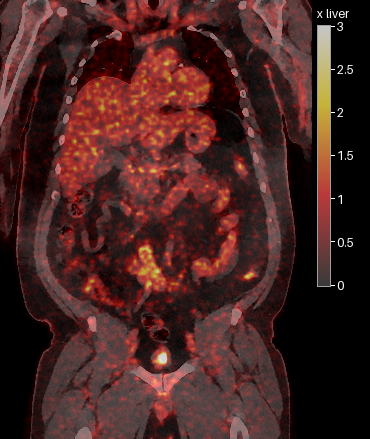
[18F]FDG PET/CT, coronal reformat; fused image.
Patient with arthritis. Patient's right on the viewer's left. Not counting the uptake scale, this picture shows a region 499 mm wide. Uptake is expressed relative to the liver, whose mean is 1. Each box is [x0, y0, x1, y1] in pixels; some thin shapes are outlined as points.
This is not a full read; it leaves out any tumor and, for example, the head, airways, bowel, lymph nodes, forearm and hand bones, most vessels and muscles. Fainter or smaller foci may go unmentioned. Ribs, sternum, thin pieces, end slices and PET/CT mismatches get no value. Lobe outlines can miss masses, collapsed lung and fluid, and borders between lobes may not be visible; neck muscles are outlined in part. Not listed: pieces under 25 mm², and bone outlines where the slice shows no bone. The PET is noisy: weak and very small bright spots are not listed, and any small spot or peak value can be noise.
The plane lies in the middle of the trunk.
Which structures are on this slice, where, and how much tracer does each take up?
The bladder is at [154, 356, 169, 368], peak above the display maximum of 3 x liver. Gallbladder at [109, 151, 116, 155]. Liver [63, 76, 203, 193]: here 1.0 times the whole liver's mean. Lower lobe of the left lung: [224, 104, 242, 115]. The middle lobe of the right lung is at [77, 59, 129, 89], about 0.4 x liver. Upper lobe of the left lung [182, 29, 238, 105]: about 0.3 x liver. The upper lobe of the right lung is at [91, 34, 132, 67], about 0.3 x liver. Pancreas [133, 161, 158, 200] and [180, 153, 205, 174]: about 0.7 x liver. The stomach with its contents is at [185, 115, 214, 152], about 0.9 x liver. Left lobe of the thyroid: [154, 0, 167, 15]. Right lobe of the thyroid at [138, 0, 153, 14]. The heart muscle is at outline 186,65 194,65 203,70 209,81 208,95 198,107 177,107 171,103 164,92 164,90 168,91 183,103 192,103 200,98 204,92 204,81 201,75 193,70 188,70 177,77 171,75 172,71, about 1.0 x liver. The right atrium is at [130, 68, 163, 109], about 1.0 x liver. The left ventricle is at [163, 71, 203, 102], about 1.1 x liver. The right ventricle is at [163, 93, 167, 103]. Aorta [140, 45, 164, 82] and [165, 239, 173, 258]: about 0.9 x liver. The left iliac artery is at [185, 333, 192, 339]. Right iliac artery at [130, 329, 137, 338]. Left external iliac or femoral vein: [186, 339, 196, 352]. Right external iliac or femoral vein at [127, 338, 138, 357]. The portal or splenic vein is at [144, 158, 163, 173] and [168, 163, 179, 169] and [129, 143, 135, 153] and [140, 130, 146, 135], about 1.0 x liver. Pulmonary artery [157, 50, 175, 68]: about 1.2 x liver. Left iliopsoas muscle, [195, 305, 234, 399], about 0.3 x liver. Right iliopsoas muscle [88, 315, 128, 399]: about 0.3 x liver. Left pubis outline 186,361 193,365 193,369 183,374 166,392 164,389 164,375 177,370: about 0.7 x liver. The left iliac bone is at [231, 308, 240, 323]. Right pubis [133, 366, 162, 392]: about 0.8 x liver. Right iliac bone at [87, 315, 94, 329]. Right clavicle at [82, 0, 94, 4]. Left femur, [230, 414, 248, 438], about 0.3 x liver. Right femur [74, 424, 90, 438]: about 0.2 x liver. The left humerus is at [253, 0, 284, 42], about 0.5 x liver. Right humerus outline 24,0 48,0 51,14 37,26 33,43 22,61 0,123 2,75 4,74 6,56 21,22: about 0.4 x liver. The left scapula is at [238, 0, 245, 7]. The right scapula is at [58, 6, 65, 14]. The right ribs are at [106, 31, 121, 39] and [92, 41, 96, 45] and [79, 59, 84, 65] and [71, 76, 76, 84] and [66, 96, 70, 103] and [63, 115, 67, 122] and [59, 135, 62, 144] and [55, 164, 59, 174] and [51, 190, 57, 198]. The left ribs are at [186, 25, 199, 30] and [210, 34, 217, 39] and [224, 50, 230, 57] and [231, 69, 236, 75] and [240, 90, 245, 97] and [242, 108, 248, 115] and [247, 128, 252, 137] and [253, 153, 257, 163] and [261, 183, 264, 192].